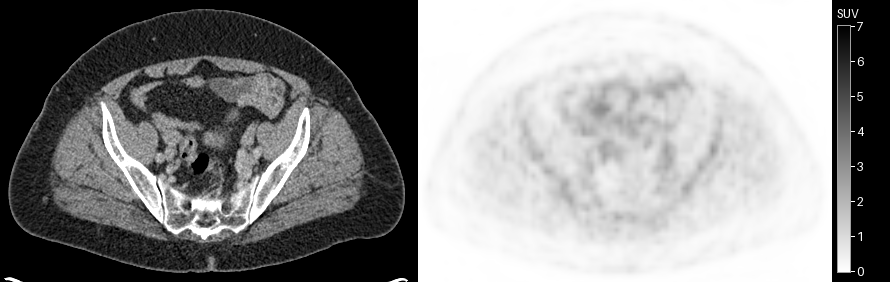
FDG PET/CT, axial view; CT on the left, PET in inverted gray scale on the right.
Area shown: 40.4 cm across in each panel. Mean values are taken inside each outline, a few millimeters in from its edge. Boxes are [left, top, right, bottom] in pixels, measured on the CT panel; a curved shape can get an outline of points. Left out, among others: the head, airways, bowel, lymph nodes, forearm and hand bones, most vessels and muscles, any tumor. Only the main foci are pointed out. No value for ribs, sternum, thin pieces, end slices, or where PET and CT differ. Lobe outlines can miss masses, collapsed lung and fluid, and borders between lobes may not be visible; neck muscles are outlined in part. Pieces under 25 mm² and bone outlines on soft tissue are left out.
Pelvis.
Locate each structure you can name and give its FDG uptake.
On this slice:
- Left iliac artery: [252, 147, 261, 155]
- Right iliac artery: [155, 153, 164, 161]
- Left iliac vein: [243, 153, 258, 164]
- Right iliac vein: [165, 148, 173, 160]
- Left deep back muscles: [220, 233, 228, 238]
- Right deep back muscles: [183, 232, 198, 238]
- Left gluteus maximus: outline 349,184 355,185 358,195 344,209 289,224 258,240 246,240 251,228 291,202; SUVmean 0.6
- Right gluteus maximus: [54, 184, 165, 238]; SUVmean 0.6
- Left gluteus medius: [282, 113, 358, 198]; SUVmean 0.9
- Right gluteus medius: outline 78,115 84,116 87,122 85,143 94,160 115,181 127,187 133,197 117,197 97,187 75,183 58,172 55,163 58,145 72,119; SUVmean 0.8
- Left gluteus minimus: outline 317,110 324,111 327,116 321,143 313,158 297,170 311,137 309,118; SUVmean 1.0
- Right gluteus minimus: outline 91,110 97,111 102,143 121,170 122,178 106,169 94,152 89,140 88,113; SUVmean 0.8
- Left iliopsoas: [255, 99, 304, 158]; SUVmean 0.8
- Right iliopsoas: [108, 102, 156, 161]; SUVmean 0.8
- Left ilium: outline 306,107 309,110 308,148 280,191 250,222 259,180 292,143; SUVmean 1.6
- Right ilium: outline 101,103 105,104 113,121 120,145 156,180 162,219 158,220 147,209 107,151; SUVmean 1.7
- Sacrum: [158, 178, 257, 238]; SUVmean 1.3